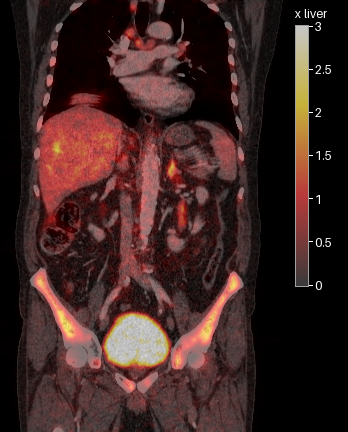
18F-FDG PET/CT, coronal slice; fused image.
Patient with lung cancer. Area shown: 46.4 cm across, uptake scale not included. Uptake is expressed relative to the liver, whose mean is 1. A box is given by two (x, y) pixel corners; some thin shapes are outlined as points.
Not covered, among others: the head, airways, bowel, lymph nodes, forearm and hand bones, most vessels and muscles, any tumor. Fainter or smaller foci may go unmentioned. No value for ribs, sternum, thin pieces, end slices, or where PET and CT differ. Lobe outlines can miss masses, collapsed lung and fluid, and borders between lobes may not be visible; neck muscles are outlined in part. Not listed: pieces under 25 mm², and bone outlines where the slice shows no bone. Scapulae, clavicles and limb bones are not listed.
The plane lies in the middle of the trunk.
On this slice:
Left adrenal: outline (171, 154) (172, 162) (174, 163) (175, 168) (178, 169) (180, 172) (176, 172) (170, 177) (167, 174) (167, 171) (171, 164)
Left kidney: (166, 227)-(186, 252) and (195, 185)-(207, 205) and (190, 215)-(203, 234); about 0.4 x liver
Right kidney: (86, 222)-(104, 241) and (89, 192)-(97, 199)
Liver: (38, 106)-(121, 213); here 1.0 times the whole liver's mean
Lower lobe of the left lung: outline (211, 91) (229, 94) (236, 124) (236, 134) (238, 135) (236, 138) (226, 126) (215, 119) (188, 118) (165, 123) (164, 120) (177, 117) (190, 107) (194, 109) (197, 107) (204, 100) (206, 92); about 0.0 x liver
Lower lobe of the right lung: (43, 76)-(139, 126); about 0.1 x liver
Middle lobe of the right lung: (54, 64)-(116, 81); about 0.1 x liver
Upper lobe of the left lung: (161, 0)-(230, 108); about 0.1 x liver
Upper lobe of the right lung: (54, 0)-(130, 71); about 0.1 x liver
Pancreas: (190, 165)-(212, 178); about 0.4 x liver
Spleen: (194, 120)-(236, 179); about 0.5 x liver
Stomach with its contents: (165, 125)-(193, 145); about 0.3 x liver
Heart muscle: (175, 89)-(189, 109); about 0.3 x liver
Left atrium: (127, 71)-(177, 106); about 0.4 x liver
Aorta: (140, 132)-(158, 241) and (148, 21)-(171, 37); about 0.5 x liver
Left iliac or femoral artery: (149, 278)-(169, 301); about 0.4 x liver
Right iliac or femoral artery: outline (115, 288) (118, 288) (116, 296) (108, 304) (104, 316) (100, 318) (101, 307) (108, 295) and (125, 278)-(128, 281)
Left iliac or femoral vein: (131, 264)-(150, 290) and (166, 315)-(172, 329); about 0.4 x liver
Right iliac or femoral vein: (117, 262)-(130, 284) and (100, 315)-(108, 329); about 0.4 x liver
IVC: (120, 195)-(133, 261) and (117, 156)-(127, 169) and (117, 139)-(121, 151); about 0.5 x liver
Portal or splenic vein: (192, 147)-(207, 166)
Pulmonary artery: (112, 45)-(174, 74); about 0.4 x liver
Left gluteus medius: (227, 290)-(243, 352); about 0.2 x liver
Right gluteus medius: (26, 300)-(42, 355); about 0.2 x liver
Left gluteus minimus: (216, 305)-(228, 354); about 0.2 x liver
Right gluteus minimus: (40, 296)-(55, 345); about 0.2 x liver
Left iliopsoas muscle: outline (223, 283) (224, 288) (210, 311) (191, 329) (181, 331) (173, 314) (171, 303) (173, 291) (177, 288) (182, 292) (190, 312) (200, 311) (211, 302) and (197, 361)-(217, 399); about 0.2 x liver
Right iliopsoas muscle: outline (98, 280) (103, 285) (102, 301) (91, 327) (86, 329) (63, 306) (58, 296) (75, 308) (84, 307) (88, 302) (94, 283) and (60, 373)-(74, 395); about 0.2 x liver
Left pelvic bone: outline (233, 270) (240, 277) (242, 286) (222, 304) (207, 348) (192, 350) (188, 359) (180, 368) (173, 368) (169, 365) (169, 358) (176, 341) (183, 334) (194, 328) (211, 311) (227, 284) (230, 272) and (137, 373)-(157, 392); about 1.2 x liver
Right pelvic bone: outline (39, 268) (44, 268) (48, 286) (62, 306) (84, 328) (94, 333) (102, 355) (102, 364) (99, 367) (90, 366) (81, 349) (63, 344) (62, 331) (53, 314) (51, 305) (47, 298) (30, 281) and (115, 373)-(134, 392); about 1.0 x liver
Vertebra: (143, 270)-(152, 272)
Right ribs: (70, 2)-(81, 9) and (56, 22)-(61, 31) and (51, 40)-(56, 50) and (49, 56)-(55, 65) and (47, 74)-(52, 85) and (43, 92)-(48, 105) and (37, 115)-(42, 130) and (35, 147)-(38, 157) and (34, 185)-(37, 194)
Left ribs: (208, 4)-(218, 10) and (225, 21)-(231, 30) and (228, 38)-(234, 46) and (228, 54)-(233, 63) and (231, 73)-(236, 83) and (231, 92)-(236, 104) and (235, 116)-(240, 128) and (239, 147)-(242, 159) and (239, 187)-(242, 196)
Further areas of uptake in the abdomen or pelvis: (105, 314)-(167, 364); peak above the display maximum of 3 x liver.